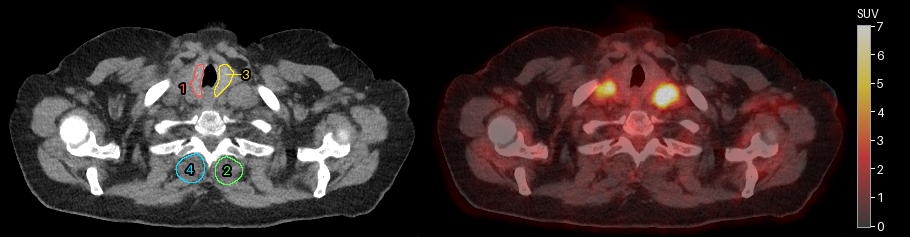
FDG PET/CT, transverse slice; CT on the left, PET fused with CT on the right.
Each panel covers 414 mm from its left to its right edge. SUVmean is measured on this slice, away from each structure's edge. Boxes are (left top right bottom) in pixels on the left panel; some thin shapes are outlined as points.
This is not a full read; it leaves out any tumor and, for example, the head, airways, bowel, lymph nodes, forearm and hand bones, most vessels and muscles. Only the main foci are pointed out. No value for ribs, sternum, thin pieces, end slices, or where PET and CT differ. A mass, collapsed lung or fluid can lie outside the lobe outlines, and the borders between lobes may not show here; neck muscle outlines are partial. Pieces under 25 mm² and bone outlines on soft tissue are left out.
The slice passes through the thoracic inlet.
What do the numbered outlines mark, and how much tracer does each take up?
1: right thyroid lobe
2: left deep back muscles, SUVmean 0.9
3: left thyroid lobe, SUVmean 1.4
4: right deep back muscles, SUVmean 0.9
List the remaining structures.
Left clavicle: (259 87 279 112)
Right clavicle: (144 81 168 107)
Left humerus: (330 126 350 144)
Right humerus: (59 114 92 149); SUVmean 0.4
Left scapula: outline 328,134 348,144 349,149 345,155 326,161 329,179 324,193 316,196 318,165 299,158 298,150 319,147; SUVmean 1.0
Right scapula: (69 134 119 161) and (86 166 101 194); SUVmean 1.1
Vertebrae (parts of two levels): (195 112 224 134) and outline 193,137 201,141 209,154 213,154 219,144 228,139 244,155 237,158 221,152 210,162 201,149 177,155 179,148; SUVmean 1.8
Right ribs: (156 121 176 133) and (150 140 184 153)
Left ribs: (251 120 270 132) and (236 138 273 155)
A focus of increased uptake lies in the lower neck, left of the midline, next to the left thyroid lobe, at (225 84 250 107); peak above SUV 7, the top of the scale. There is a focus of increased uptake in the lower neck, right of the midline, next to the right clavicle (peak SUV 6.7 in this picture), at (168 81 186 95).